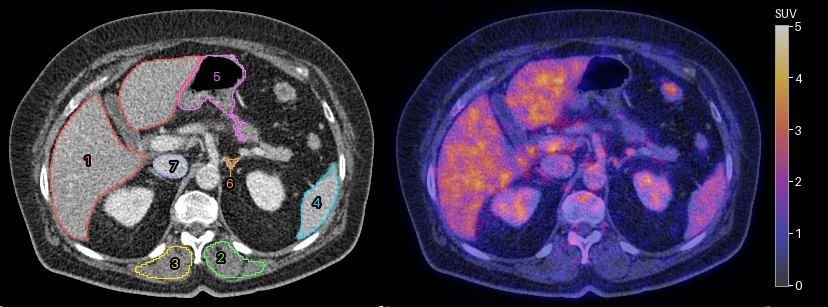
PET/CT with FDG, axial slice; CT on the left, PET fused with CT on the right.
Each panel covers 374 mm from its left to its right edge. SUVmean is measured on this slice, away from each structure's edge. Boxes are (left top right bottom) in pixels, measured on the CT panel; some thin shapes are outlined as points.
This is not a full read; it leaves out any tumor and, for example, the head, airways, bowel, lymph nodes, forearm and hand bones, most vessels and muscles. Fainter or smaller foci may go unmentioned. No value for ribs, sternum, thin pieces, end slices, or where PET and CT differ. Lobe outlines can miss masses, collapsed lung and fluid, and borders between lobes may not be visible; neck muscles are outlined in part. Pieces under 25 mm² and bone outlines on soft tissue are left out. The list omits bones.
The slice passes through the abdomen.
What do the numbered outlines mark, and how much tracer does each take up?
1: liver, SUVmean 2.6
2: left deep back muscles, SUVmean 0.8
3: right deep back muscles, SUVmean 0.8
4: spleen, SUVmean 1.9
5: stomach, SUVmean 0.6
6: left adrenal gland
7: inferior vena cava, SUVmean 1.7
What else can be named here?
Right adrenal gland: (149 169 163 178)
Gallbladder: (106 95 138 146); SUVmean 1.0
Left kidney: (246 170 285 211); SUVmean 2.1
Right kidney: (104 187 152 226); SUVmean 2.2
Pancreas: outline 246,122 257,132 259,141 273,147 282,145 291,152 291,157 288,160 276,160 263,155 257,141 246,140 241,135 238,127 and (207 121 226 129); SUVmean 1.1
Aorta: (196 164 218 189); SUVmean 1.8
Portal and splenic vein: (150 135 183 151) and (252 147 263 155); SUVmean 2.5